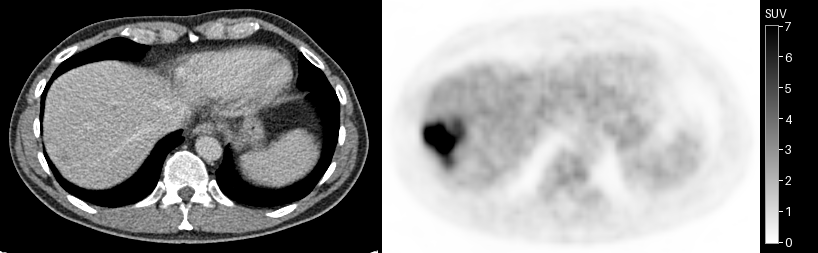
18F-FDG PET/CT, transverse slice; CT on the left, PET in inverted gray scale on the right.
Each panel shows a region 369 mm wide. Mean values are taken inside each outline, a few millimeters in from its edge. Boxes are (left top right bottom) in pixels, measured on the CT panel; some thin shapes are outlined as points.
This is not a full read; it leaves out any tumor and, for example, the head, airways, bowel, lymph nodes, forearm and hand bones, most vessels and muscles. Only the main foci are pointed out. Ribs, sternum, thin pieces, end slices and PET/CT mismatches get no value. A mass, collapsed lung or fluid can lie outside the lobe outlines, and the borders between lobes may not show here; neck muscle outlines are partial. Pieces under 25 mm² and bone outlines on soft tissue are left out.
Level of the lung bases and upper abdomen.
Structures:
Liver: (43 61 191 188); SUVmean 2.1
Left lower lobe: outline 314,91 334,92 338,101 338,129 330,164 313,188 296,201 270,207 245,204 229,197 217,182 217,169 222,165 226,148 230,151 234,170 247,186 260,186 272,197 299,187 316,171 326,146 326,124 321,106 309,95 and (299 65 304 71); SUVmean 0.4, well below the liver
Right lower lobe: outline 177,131 181,132 181,142 167,152 154,187 139,201 105,207 69,193 85,192 100,197 110,189 118,189 145,164 162,138 and (48 72 57 83); SUVmean 0.4, well below the liver
Right middle lobe: outline 112,38 127,38 147,46 147,50 136,59 91,60 59,74 55,71 68,58; SUVmean 0.3, well below the liver
Left upper lobe: (297 55 331 90)
Spleen: (242 129 316 184); SUVmean 1.7, below the liver
Stomach: (235 117 262 145)
Myocardium: (240 55 293 105); SUVmean 1.3, below the liver
Left ventricle: (268 66 285 84)
Right ventricle: (183 46 276 96); SUVmean 1.6, below the liver
Aorta: (195 137 222 160); SUVmean 1.4, below the liver
Inferior vena cava: (155 111 185 133); SUVmean 1.7, below the liver
Left deep back muscles: (191 206 256 230); SUVmean 0.9
Right deep back muscles: (123 206 181 228); SUVmean 0.9
Vertebrae (parts of two levels): (163 152 211 205) and (180 205 191 228); SUVmean 2.2
Right ribs: (55 48 76 62) and (35 80 44 96) and (34 120 39 137) and (38 154 48 173) and (136 182 164 206) and (69 197 96 213)
Left ribs: (302 49 322 68) and (335 86 345 104) and (339 126 344 145) and (320 163 334 184) and (208 181 232 205) and (266 205 294 217)
There is also increased uptake at (40 118 83 166) (peak above SUV 7, the top of the scale).